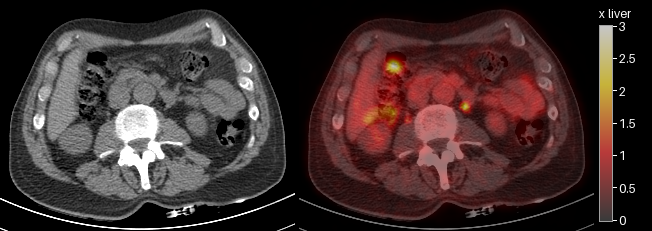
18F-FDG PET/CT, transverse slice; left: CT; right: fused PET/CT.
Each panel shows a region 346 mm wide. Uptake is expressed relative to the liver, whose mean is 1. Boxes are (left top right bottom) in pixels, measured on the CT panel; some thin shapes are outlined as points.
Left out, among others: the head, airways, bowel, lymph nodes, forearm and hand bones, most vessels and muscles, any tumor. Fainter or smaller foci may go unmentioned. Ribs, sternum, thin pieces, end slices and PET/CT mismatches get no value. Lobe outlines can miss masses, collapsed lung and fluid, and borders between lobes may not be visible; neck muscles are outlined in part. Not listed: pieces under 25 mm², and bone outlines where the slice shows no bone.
Abdomen.
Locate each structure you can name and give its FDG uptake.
Outlined structures:
Left kidney: (185 112 206 135)
Right kidney: (60 125 92 153)
Liver: (47 51 82 139); mean uptake on this slice 0.9 times the whole liver's mean
Aorta: (133 83 155 103); mean uptake 0.9 times the liver's
Inferior vena cava: (109 90 129 107)
Left deep back muscles: (151 153 204 194); mean uptake 0.3 times the liver's
Right deep back muscles: (87 166 138 198); mean uptake 0.3 times the liver's
Left psoas: (161 118 187 142); mean uptake 0.3 times the liver's
Right psoas: (94 122 114 153); mean uptake 0.4 times the liver's
Vertebrae (parts of two levels): (116 105 156 140) and (149 141 163 158) and (168 142 179 144) and (118 147 131 164) and (127 152 153 189) and (100 152 110 157)
Right rib: (33 118 42 128)
Left ribs: (241 80 252 88) and (249 107 257 119)
There is also increased uptake at (90 61 100 70) (peak uptake 2.9 times the liver's mean).